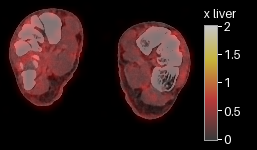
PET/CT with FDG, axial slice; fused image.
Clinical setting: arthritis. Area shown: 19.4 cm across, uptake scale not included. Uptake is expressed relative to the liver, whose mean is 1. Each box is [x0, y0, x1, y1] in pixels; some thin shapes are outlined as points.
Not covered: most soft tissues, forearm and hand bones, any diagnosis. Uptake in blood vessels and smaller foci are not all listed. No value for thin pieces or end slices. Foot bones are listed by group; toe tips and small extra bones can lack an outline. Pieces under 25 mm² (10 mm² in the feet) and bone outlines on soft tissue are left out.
The slice passes through the ankles or feet.
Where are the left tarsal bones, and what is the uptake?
At [137, 27, 182, 90]; about 0.2 x liver.
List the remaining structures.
Right tarsal and metatarsal bones: [15, 13, 60, 89]; about 0.1 x liver